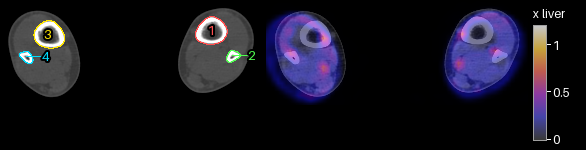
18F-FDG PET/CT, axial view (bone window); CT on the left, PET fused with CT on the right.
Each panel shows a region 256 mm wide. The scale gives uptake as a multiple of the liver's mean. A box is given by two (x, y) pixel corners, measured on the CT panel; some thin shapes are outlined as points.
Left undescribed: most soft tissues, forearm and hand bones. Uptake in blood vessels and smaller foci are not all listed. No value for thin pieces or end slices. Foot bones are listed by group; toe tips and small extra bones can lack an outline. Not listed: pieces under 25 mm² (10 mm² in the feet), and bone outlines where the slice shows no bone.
Lower legs.
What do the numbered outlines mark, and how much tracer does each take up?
1: left tibia, mean uptake 0.1 times the liver's
2: left fibula
3: right tibia, mean uptake 0.2 times the liver's
4: right fibula